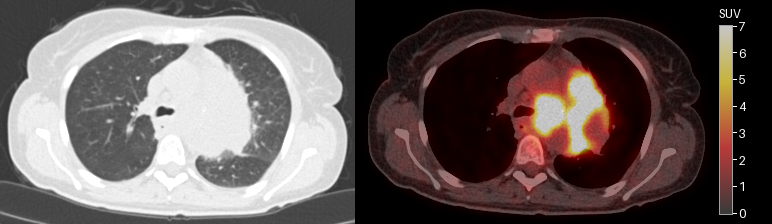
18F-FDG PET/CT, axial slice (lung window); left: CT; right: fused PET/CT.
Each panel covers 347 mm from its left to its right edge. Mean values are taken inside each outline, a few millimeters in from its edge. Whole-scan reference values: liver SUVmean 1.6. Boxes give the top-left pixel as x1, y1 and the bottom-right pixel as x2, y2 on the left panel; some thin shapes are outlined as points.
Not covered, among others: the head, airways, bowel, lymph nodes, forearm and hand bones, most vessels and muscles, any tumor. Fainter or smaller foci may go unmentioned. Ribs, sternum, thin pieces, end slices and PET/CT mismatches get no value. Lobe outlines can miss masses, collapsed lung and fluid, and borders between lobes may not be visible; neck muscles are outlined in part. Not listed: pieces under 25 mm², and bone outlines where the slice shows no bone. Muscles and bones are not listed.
The slice passes through the chest.
Outlined structures:
Left lower lobe: x1=195 y1=151 x2=272 y2=188; SUVmean 0.5, well below the liver
Right lower lobe: x1=86 y1=135 x2=157 y2=181; SUVmean 0.5, well below the liver
Left upper lobe: x1=204 y1=38 x2=291 y2=161; SUVmean 0.5, well below the liver
Right upper lobe: x1=66 y1=40 x2=188 y2=165; SUVmean 0.3, well below the liver
Aorta: x1=181 y1=82 x2=240 y2=154 and x1=164 y1=60 x2=198 y2=94; SUVmean 1.5 outside the focus, similar to the liver
An area of increased uptake lies at the edge of the aorta, covering x1=163 y1=68 x2=251 y2=156; peak above SUV 7, the top of the scale.